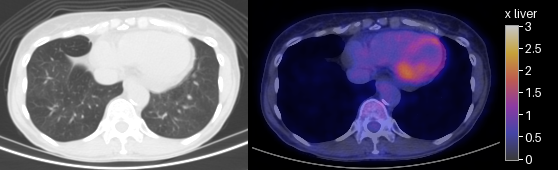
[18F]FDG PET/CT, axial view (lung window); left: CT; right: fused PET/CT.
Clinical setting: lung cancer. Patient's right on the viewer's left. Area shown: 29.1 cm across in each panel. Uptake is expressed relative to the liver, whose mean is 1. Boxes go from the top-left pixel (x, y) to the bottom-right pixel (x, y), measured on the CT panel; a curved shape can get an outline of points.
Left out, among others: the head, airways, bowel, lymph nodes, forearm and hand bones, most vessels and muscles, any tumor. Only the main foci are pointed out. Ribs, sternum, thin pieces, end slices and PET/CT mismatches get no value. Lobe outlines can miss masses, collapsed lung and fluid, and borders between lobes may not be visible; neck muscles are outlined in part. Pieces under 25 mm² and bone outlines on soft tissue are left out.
The slice passes through the chest.
Structures:
- Left lower lobe: (141, 52) to (218, 139); mean uptake 0.2 times the liver's
- Right lower lobe: (26, 41) to (122, 141); mean uptake 0.2 times the liver's
- Right middle lobe: (53, 34) to (92, 55)
- Left upper lobe: (190, 37) to (216, 58)
- Myocardium: outline (169, 34) (180, 35) (188, 41) (190, 59) (186, 69) (177, 78) (159, 84) (148, 80) (139, 70) (137, 62) (153, 43)
- Right atrium: (94, 43) to (122, 68); mean uptake 0.7 times the liver's
- Left ventricle: (147, 39) to (185, 79); mean uptake 1.1 times the liver's
- Right ventricle: (113, 30) to (167, 63); mean uptake 0.8 times the liver's
- Aorta: (128, 84) to (148, 105); mean uptake 0.7 times the liver's
- Inferior vena cava: (94, 68) to (117, 83); mean uptake 0.7 times the liver's
- Left deep back muscles: (127, 138) to (171, 154); mean uptake 0.3 times the liver's
- Right deep back muscles: (79, 139) to (119, 155); mean uptake 0.3 times the liver's
- Vertebra: (103, 99) to (142, 142); mean uptake 0.8 times the liver's
- Right ribs: (34, 38) to (47, 46) and (22, 55) to (29, 66) and (22, 78) to (26, 92) and (22, 106) to (28, 118) and (84, 122) to (104, 140) and (41, 134) to (57, 145)
- Left ribs: (205, 37) to (216, 46) and (217, 55) to (223, 65) and (218, 78) to (222, 90) and (213, 105) to (220, 120) and (139, 119) to (157, 137) and (181, 134) to (199, 144)